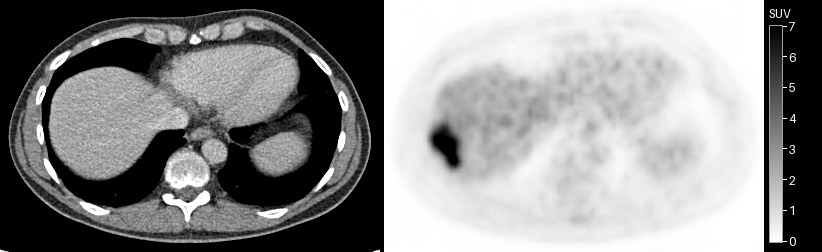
PET/CT with FDG, transverse slice; left: CT; right: PET, darker meaning more uptake.
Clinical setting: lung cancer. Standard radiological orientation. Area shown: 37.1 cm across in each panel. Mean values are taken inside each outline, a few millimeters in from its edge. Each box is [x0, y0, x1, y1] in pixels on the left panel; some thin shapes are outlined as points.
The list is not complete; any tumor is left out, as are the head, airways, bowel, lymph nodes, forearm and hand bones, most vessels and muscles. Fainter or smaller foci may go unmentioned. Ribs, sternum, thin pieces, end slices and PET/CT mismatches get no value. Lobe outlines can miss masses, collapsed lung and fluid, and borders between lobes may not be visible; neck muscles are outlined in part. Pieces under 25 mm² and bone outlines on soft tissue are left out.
Lower chest and upper abdomen.
| Structure | Location | Uptake |
|---|---|---|
| liver | [50, 67, 170, 176] | mean SUV 2.1 |
| lower lobe of the left lung | outline 333,93 340,110 339,131 326,172 309,192 289,203 262,206 242,203 224,189 219,181 219,171 228,163 233,128 239,128 240,133 247,137 244,147 250,161 272,182 299,175 304,166 313,161 312,153 318,153 318,135 313,115 298,105 311,94 and [301, 64, 315, 78] and [248, 128, 253, 134] | mean SUV 0.5 |
| lower lobe of the right lung | outline 179,130 183,130 184,143 170,151 155,186 133,203 107,206 83,200 62,180 84,189 92,183 101,184 120,178 146,154 158,135 and [42, 80, 60, 120] | mean SUV 0.5 |
| middle lobe of the right lung | [53, 39, 158, 79] | mean SUV 0.3 |
| upper lobe of the left lung | [299, 50, 333, 93] | - |
| spleen | [254, 133, 304, 172] | mean SUV 1.6 |
| heart muscle | [217, 51, 300, 123] | mean SUV 1.5 |
| right atrium | [174, 88, 190, 104] | - |
| left ventricle | [250, 59, 292, 103] | mean SUV 1.5 |
| right ventricle | [174, 44, 275, 103] | mean SUV 1.5 |
| aorta | [202, 139, 227, 163] | mean SUV 1.3 |
| IVC | [154, 108, 187, 129] | mean SUV 1.5 |
| left paraspinal muscles | [193, 205, 253, 229] | mean SUV 0.9 |
| right paraspinal muscles | [125, 204, 183, 229] | mean SUV 0.8 |
| vertebrae (parts of two levels) | [167, 173, 209, 187] and [199, 191, 207, 196] and outline 164,196 179,199 187,204 207,196 209,196 209,200 206,203 197,204 190,211 187,220 182,208 176,204 167,203 | - |
| right ribs | [50, 53, 67, 69] and [36, 87, 44, 104] and [37, 125, 42, 144] and [45, 160, 58, 183] and [82, 202, 109, 213] | - |
| left ribs | [313, 54, 330, 73] and [339, 93, 347, 110] and [337, 133, 344, 150] and [316, 168, 332, 190] and [257, 209, 286, 217] | - |
There is increased uptake at [46, 123, 77, 168] (peak above the display maximum of SUV 7).